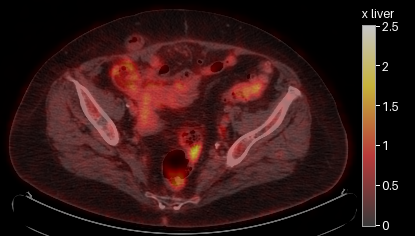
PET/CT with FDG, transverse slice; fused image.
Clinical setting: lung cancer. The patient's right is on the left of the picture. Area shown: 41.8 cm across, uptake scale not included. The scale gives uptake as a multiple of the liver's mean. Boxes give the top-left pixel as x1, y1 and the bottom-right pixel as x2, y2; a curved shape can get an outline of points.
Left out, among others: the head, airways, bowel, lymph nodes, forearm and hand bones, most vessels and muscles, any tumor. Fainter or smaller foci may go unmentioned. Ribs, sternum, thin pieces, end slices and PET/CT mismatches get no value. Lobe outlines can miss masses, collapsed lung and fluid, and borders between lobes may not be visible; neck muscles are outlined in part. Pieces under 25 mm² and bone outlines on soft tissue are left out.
Pelvis.
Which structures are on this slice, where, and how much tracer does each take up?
The left external iliac artery is at x1=224 y1=106 x2=229 y2=111. The right external iliac artery is at x1=126 y1=100 x2=132 y2=107. Left external iliac vein at x1=220 y1=118 x2=228 y2=127. The right external iliac vein is at x1=129 y1=106 x2=137 y2=116. The left gluteus maximus is at x1=208 y1=162 x2=290 y2=200, mean uptake 0.2 times the liver's. The right gluteus maximus is at outline 57,143 81,149 123,169 136,181 144,198 135,198 113,185 68,169 58,156, mean uptake 0.3 times the liver's. Left gluteus medius, x1=248 y1=107 x2=309 y2=162, mean uptake 0.3 times the liver's. Right gluteus medius, x1=48 y1=91 x2=89 y2=145 and x1=97 y1=147 x2=103 y2=151, mean uptake 0.3 times the liver's. Left gluteus minimus at outline 293,105 294,111 286,127 274,137 256,146 255,144 259,139 280,124 288,109. Right gluteus minimus outline 65,86 73,90 78,105 99,133 100,139 92,135 73,115 63,93: mean uptake 0.3 times the liver's. Left iliopsoas x1=227 y1=95 x2=282 y2=134: mean uptake 0.3 times the liver's. Right iliopsoas, outline 81,78 118,99 122,104 121,114 117,118 111,118 80,83, mean uptake 0.3 times the liver's. Left ilium outline 289,87 297,89 300,94 289,104 278,126 255,141 238,163 227,166 226,157 232,145 240,137 262,125 273,114: mean uptake 0.5 times the liver's. Right ilium outline 68,76 88,91 111,120 118,138 114,145 104,139 85,115 76,87: mean uptake 0.5 times the liver's. Sacrum at outline 147,192 159,197 184,200 197,197 199,199 195,203 183,203 176,209 168,205 160,208 156,199 145,195.